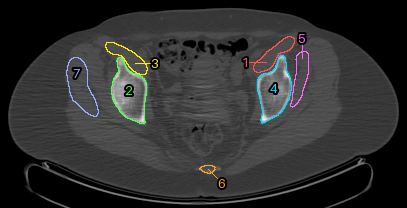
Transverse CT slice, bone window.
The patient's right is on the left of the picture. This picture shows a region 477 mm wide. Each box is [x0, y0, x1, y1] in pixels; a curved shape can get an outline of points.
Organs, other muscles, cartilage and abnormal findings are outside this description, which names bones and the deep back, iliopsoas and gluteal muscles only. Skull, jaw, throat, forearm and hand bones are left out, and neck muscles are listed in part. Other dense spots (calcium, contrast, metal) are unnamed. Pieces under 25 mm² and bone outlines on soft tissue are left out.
The slice passes through the pelvis.
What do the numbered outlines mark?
1: left iliopsoas
2: right ilium and acetabulum
3: right iliopsoas
4: left ilium and acetabulum
5: left gluteus minimus
6: coccyx or lowest sacrum
7: right gluteus medius
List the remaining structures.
Left gluteus maximus: outline 332,95 337,102 338,111 331,124 320,134 251,168 236,173 229,171 229,167 253,143
Right gluteus maximus: outline 72,101 88,115 153,144 176,161 180,168 176,171 158,169 87,140 71,124 69,110
Left gluteus medius: [299, 47, 335, 109]
Right gluteus minimus: [91, 57, 117, 114]